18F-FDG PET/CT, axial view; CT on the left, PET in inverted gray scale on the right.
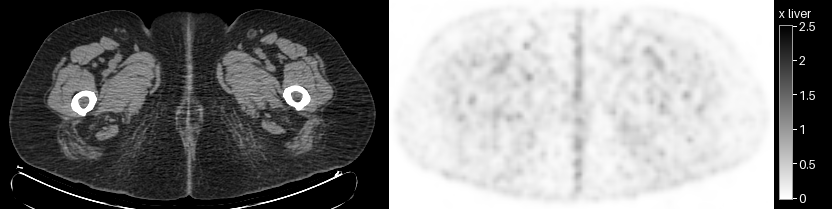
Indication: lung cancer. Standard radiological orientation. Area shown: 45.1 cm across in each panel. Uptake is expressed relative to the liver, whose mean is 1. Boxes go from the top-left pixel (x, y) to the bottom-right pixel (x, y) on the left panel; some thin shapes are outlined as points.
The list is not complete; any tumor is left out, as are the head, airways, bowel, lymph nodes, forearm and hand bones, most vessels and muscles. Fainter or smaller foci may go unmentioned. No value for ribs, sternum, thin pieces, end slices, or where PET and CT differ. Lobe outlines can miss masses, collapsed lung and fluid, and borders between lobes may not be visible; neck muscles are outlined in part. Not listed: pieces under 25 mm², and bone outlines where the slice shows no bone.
Level of the upper thighs, below the pelvic bones.
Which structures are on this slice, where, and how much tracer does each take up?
[{"structure": "left gluteus maximus", "location": "(291, 122) to (317, 151)", "uptake": "mean uptake 0.2 times the liver's"}, {"structure": "right gluteus maximus", "location": "(63, 134) to (99, 157)", "uptake": "mean uptake 0.2 times the liver's"}, {"structure": "left femur", "location": "(283, 85) to (309, 109)", "uptake": "mean uptake 0.4 times the liver's"}, {"structure": "right femur", "location": "(71, 90) to (96, 115)", "uptake": "mean uptake 0.4 times the liver's"}]